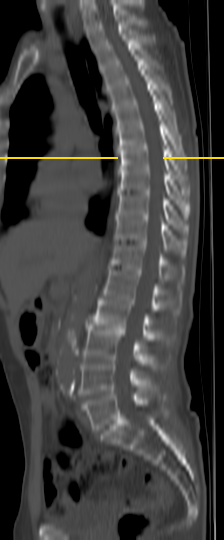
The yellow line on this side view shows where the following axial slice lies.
The line crosses the T8 vertebral body.
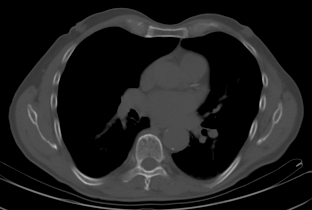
CT, axial slice, bone window.
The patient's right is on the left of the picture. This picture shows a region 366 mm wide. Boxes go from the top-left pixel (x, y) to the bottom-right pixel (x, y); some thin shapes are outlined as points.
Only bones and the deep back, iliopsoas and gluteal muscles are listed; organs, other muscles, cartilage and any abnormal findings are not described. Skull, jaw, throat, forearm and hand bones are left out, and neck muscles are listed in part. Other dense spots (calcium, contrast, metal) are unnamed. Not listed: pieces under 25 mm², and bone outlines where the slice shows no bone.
| Structure | Location |
|---|---|
| part of T7 | (145, 177) to (149, 189) |
| T8 | (122, 134) to (167, 181) |
| left rib 4 | (243, 42) to (257, 56) |
| left rib 5 | (262, 74) to (267, 87) |
| left rib 6 | (259, 96) to (265, 111) |
| left rib 7 | (248, 121) to (256, 140) |
| left rib 8 | (204, 157) to (240, 187) |
| right rib 4 | (62, 46) to (74, 63) |
| right rib 5 | (53, 73) to (59, 85) |
| right rib 6 | (50, 94) to (56, 109) |
| right rib 7 | (54, 120) to (61, 143) |
| right rib 8 | (72, 167) to (102, 185) |
| sternum | (147, 26) to (185, 37) |
| left scapula | (258, 104) to (282, 143) |
| right scapula | (27, 105) to (56, 148) |
| left paraspinal muscles | (151, 178) to (186, 192) |
| right paraspinal muscles | (113, 177) to (143, 191) |